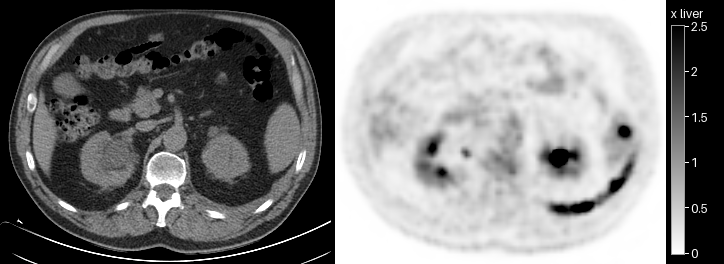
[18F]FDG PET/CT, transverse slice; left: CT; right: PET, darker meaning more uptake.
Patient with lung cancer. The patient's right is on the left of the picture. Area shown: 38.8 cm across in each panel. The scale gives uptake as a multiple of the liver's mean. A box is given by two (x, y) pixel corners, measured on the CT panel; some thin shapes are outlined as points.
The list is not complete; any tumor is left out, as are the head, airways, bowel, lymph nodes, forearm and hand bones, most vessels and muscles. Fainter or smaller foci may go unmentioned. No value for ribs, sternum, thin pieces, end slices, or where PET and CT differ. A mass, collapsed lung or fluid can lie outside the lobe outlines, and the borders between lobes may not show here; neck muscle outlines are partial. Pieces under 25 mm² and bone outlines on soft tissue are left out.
Abdomen.
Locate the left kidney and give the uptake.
At (202, 133)-(249, 179); above the display maximum of 2.5 x liver.
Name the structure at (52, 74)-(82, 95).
Gallbladder.
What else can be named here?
Left adrenal: (200, 110)-(211, 118)
Vertebrae (parts of two levels): (147, 152)-(185, 187) and (142, 190)-(154, 207) and (173, 193)-(182, 208) and (152, 198)-(176, 226); about 1.1 x liver
Liver: (32, 93)-(56, 174); mean uptake on this slice 0.7 times the whole liver's mean
Right kidney: (81, 132)-(133, 186); about 1.2 x liver
Pancreas: (130, 87)-(159, 117); about 0.7 x liver
Left ribs: (297, 151)-(305, 170) and (256, 200)-(271, 212) and (208, 211)-(224, 217)
Left paraspinal muscles: (168, 206)-(233, 238); about 0.4 x liver
IVC: (136, 120)-(155, 131)
Spleen: (264, 102)-(299, 173); about 0.7 x liver away from the focus
Right paraspinal muscles: (89, 206)-(154, 234); about 0.4 x liver
Right ribs: (27, 103)-(35, 110) and (27, 151)-(33, 169) and (59, 200)-(75, 211) and (115, 203)-(127, 209)
Aorta: (164, 125)-(186, 150); about 0.9 x liver
On PET there is increased uptake at (210, 149)-(242, 168), in or next to the left kidney (peak above the display maximum of 2.5 x liver). Increased uptake in or close to the right kidney lies at (93, 141)-(101, 153) and (102, 168)-(111, 176); brightest of these: peak above the display maximum of 2.5 x liver.
A focus of increased uptake lies in the spleen, at (283, 126)-(295, 137); peak above the display maximum of 2.5 x liver.
There is also increased uptake at (218, 202)-(259, 212), (274, 175)-(290, 192) and (291, 164)-(295, 173) (highest among them: peak above the display maximum of 2.5 x liver).